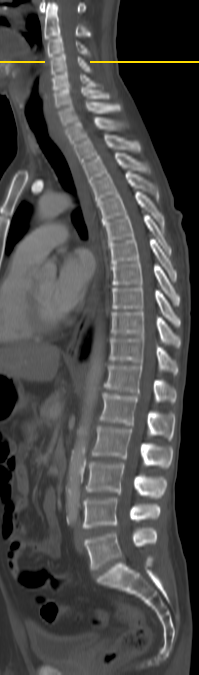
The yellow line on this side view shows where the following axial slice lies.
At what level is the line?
The line crosses the C4 vertebral body.
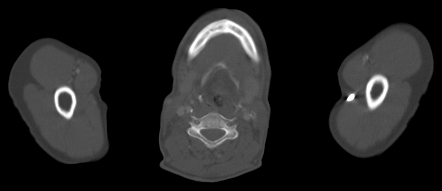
CT, axial slice, bone window.
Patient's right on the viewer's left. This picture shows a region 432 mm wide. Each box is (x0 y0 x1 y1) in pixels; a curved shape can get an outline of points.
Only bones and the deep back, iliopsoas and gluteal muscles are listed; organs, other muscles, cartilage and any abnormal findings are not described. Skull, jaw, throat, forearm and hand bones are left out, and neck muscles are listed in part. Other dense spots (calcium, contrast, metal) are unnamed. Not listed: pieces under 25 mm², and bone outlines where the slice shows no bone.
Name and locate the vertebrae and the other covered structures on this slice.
On this slice:
- C4 vertebra: (188 113 237 148)
- Left humerus: (365 73 388 111)
- Right humerus: (54 85 76 120)